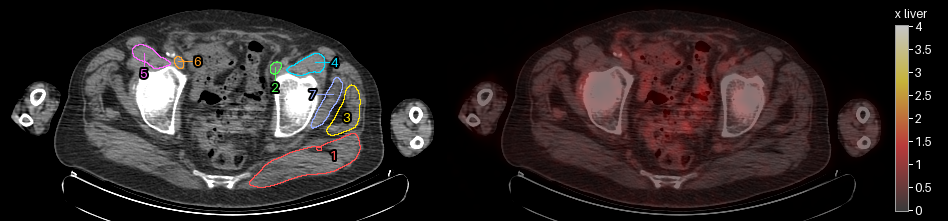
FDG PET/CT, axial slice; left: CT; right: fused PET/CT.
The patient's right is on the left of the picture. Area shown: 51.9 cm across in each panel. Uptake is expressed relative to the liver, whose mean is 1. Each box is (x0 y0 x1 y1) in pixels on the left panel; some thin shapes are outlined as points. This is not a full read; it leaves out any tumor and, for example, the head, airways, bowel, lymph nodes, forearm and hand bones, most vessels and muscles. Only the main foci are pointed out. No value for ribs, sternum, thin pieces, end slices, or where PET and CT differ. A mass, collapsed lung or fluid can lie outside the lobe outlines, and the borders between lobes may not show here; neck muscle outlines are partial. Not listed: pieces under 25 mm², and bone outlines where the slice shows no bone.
The slice passes through the pelvis.
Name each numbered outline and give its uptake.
1: left gluteus maximus, mean uptake 0.2 times the liver's
2: left external iliac or femoral vein
3: left gluteus medius, mean uptake 0.2 times the liver's
4: left iliopsoas, mean uptake 0.3 times the liver's
5: right iliopsoas, mean uptake 0.3 times the liver's
6: right external iliac or femoral vein
7: left gluteus minimus, mean uptake 0.3 times the liver's
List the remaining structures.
Left external iliac or femoral artery: (281 57 288 65)
Right external iliac or femoral artery: (166 48 174 57)
Right gluteus maximus: (88 123 195 187); mean uptake 0.2 times the liver's
Right gluteus medius: (84 71 113 120); mean uptake 0.3 times the liver's
Right gluteus minimus: (112 71 139 117); mean uptake 0.3 times the liver's
Left ilium and acetabulum: (274 74 316 136); mean uptake 0.4 times the liver's
Right ilium and acetabulum: (137 67 184 133); mean uptake 0.4 times the liver's
Sacrum: (195 171 248 187)
Right femur: (142 84 164 99)